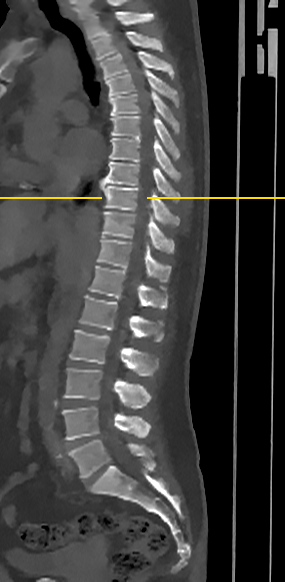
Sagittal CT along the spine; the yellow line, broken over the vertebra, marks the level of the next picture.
Level: T9.
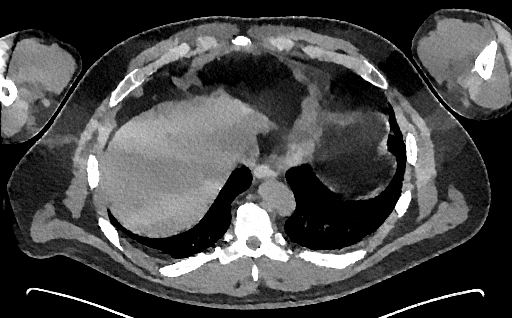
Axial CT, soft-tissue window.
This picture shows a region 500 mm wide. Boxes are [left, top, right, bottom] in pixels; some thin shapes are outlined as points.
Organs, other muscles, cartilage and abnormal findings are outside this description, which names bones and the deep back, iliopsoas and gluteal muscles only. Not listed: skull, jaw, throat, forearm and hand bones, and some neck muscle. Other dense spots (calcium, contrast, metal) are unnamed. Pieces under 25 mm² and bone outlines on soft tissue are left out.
Labeled structures:
Part of T8: [252, 267, 257, 279]
T9: [219, 204, 287, 263]
Left rib 6: [361, 64, 385, 88]
Left rib 7: [406, 133, 416, 163]
Left rib 8: [397, 190, 410, 215]
Left rib 9: [287, 249, 365, 268] and [275, 235, 283, 243]
Right rib 6: outline 134,70 136,71 133,73 133,78 139,83 114,105 111,105 112,93 121,81
Right rib 7: [87, 155, 97, 186]
Right rib 8: [98, 218, 122, 249]
Right rib 9: outline 217,247 222,249 218,256 190,271 177,275 160,272 161,267 206,255
Sternum: [235, 36, 248, 44]
Left humerus: [476, 40, 496, 78]
Right humerus: [0, 75, 17, 105]
Left paraspinal muscles: [260, 260, 320, 286]
Right paraspinal muscles: [191, 258, 250, 289]